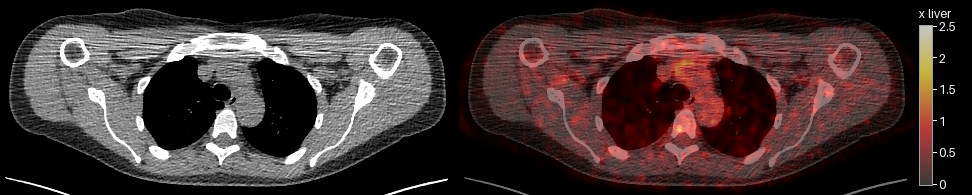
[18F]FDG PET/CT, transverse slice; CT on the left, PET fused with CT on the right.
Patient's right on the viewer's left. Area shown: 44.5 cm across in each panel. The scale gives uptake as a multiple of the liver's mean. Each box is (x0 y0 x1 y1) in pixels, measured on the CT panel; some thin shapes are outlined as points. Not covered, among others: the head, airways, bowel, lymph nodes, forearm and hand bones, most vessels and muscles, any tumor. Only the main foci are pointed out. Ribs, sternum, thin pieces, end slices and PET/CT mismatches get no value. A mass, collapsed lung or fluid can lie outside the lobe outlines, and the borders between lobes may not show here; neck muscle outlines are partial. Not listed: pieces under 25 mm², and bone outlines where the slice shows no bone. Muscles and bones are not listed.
The slice passes through the chest.
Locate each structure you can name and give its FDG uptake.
Anatomy and uptake:
- Lower lobe of the left lung: (249 139 278 155)
- Upper lobe of the left lung: (243 61 315 155); about 0.2 x liver
- Upper lobe of the right lung: (144 59 223 149); about 0.3 x liver
- Aorta: (220 62 265 124); about 0.8 x liver